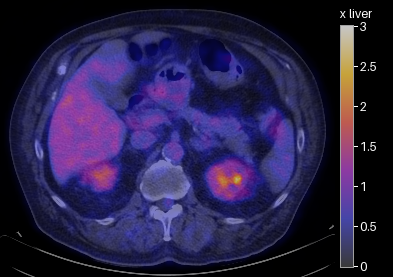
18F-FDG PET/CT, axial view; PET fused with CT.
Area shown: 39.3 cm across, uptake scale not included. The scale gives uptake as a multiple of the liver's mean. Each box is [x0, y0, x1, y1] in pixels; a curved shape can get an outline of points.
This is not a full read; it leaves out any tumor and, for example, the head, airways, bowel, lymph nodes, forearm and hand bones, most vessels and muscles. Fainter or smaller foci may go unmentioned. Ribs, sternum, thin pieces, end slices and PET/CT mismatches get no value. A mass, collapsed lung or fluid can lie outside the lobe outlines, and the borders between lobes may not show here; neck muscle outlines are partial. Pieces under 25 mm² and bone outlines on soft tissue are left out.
Abdomen.
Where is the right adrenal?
At [127, 146, 135, 151].
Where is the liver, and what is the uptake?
At [47, 40, 132, 183] and [133, 31, 167, 44]; here 1.1 times the whole liver's mean.
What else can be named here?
Right kidney: [87, 165, 116, 191]; about 1.5 x liver
Right paraspinal muscles: [89, 218, 161, 249]; about 0.4 x liver
Pancreas: outline 185,106 217,118 235,119 240,130 248,136 250,159 247,160 244,155 229,149 223,142 226,138 217,132 205,131 200,127 199,121 188,121 178,115 178,110 and [158, 111, 164, 117]; about 0.6 x liver
Left adrenal: [190, 138, 219, 150]
Left kidney: [206, 161, 246, 200]; about 1.5 x liver
Spleen: [261, 119, 294, 192]; about 0.6 x liver
IVC: [131, 131, 154, 149]; about 0.7 x liver
Right psoas muscle: [132, 193, 140, 205]
Vertebrae (parts of two levels): outline 187,184 188,187 186,192 179,198 164,196 151,200 144,196 144,194 148,196 156,196 177,193 184,189 and [173, 205, 181, 212] and [149, 206, 155, 216] and [154, 208, 177, 240]
Stomach with its contents: [147, 64, 190, 109]; about 0.8 x liver
Portal or splenic vein: [140, 114, 163, 126] and [193, 125, 212, 136]
Right ribs: [35, 141, 42, 159] and [52, 196, 64, 207] and [96, 219, 113, 224]
Gallbladder: [101, 81, 125, 106]
Aorta: [161, 142, 184, 160]; about 0.8 x liver
Left ribs: [297, 130, 304, 151] and [274, 194, 286, 207] and [225, 219, 242, 223]
Left paraspinal muscles: [172, 213, 232, 249]; about 0.3 x liver
Increased uptake in or close to the left kidney lies at [221, 178, 226, 183] and [233, 175, 240, 183]; highest among them: up to 2.7 x liver.